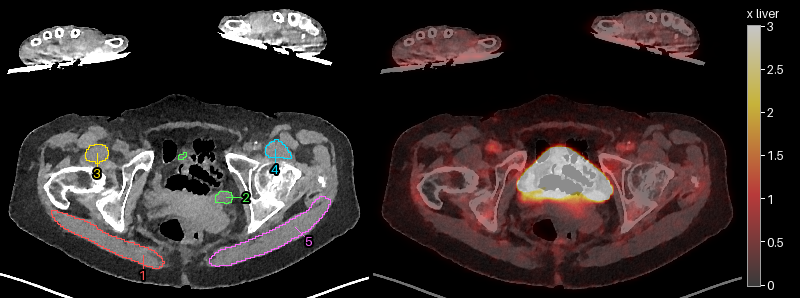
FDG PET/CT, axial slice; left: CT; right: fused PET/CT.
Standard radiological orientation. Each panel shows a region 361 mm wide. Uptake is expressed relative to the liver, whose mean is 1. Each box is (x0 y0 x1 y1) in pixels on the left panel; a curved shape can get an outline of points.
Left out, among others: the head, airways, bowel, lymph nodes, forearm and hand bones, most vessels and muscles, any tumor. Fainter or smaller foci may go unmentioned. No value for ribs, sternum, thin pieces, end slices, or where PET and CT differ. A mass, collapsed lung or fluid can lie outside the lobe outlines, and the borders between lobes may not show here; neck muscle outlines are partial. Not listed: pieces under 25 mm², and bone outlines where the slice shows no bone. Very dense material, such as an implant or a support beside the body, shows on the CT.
Pelvis.
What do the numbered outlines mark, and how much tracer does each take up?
1: right gluteus maximus, mean uptake 0.2 times the liver's
2: urinary bladder
3: right iliopsoas, mean uptake 0.2 times the liver's
4: left iliopsoas, mean uptake 0.3 times the liver's
5: left gluteus maximus, mean uptake 0.2 times the liver's
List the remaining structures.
Left femoral artery: (254 141 261 149)
Right femoral artery: (114 141 121 149)
Left femoral vein: (243 142 253 151)
Right femoral vein: (120 142 128 152)
Left acetabulum, superior pubic ramus and ischium: outline 226,152 257,161 258,167 252,174 252,191 283,203 277,213 252,233 249,233 252,220 249,200 238,175 227,168; mean uptake 0.6 times the liver's
Right acetabulum, superior pubic ramus and ischium: outline 146,149 154,151 154,160 149,170 138,170 132,177 123,206 123,229 118,231 104,222 97,201 109,192 120,190 123,166; mean uptake 0.5 times the liver's
Left femur: (255 163 327 200); mean uptake 0.2 times the liver's
Right femur: (43 166 105 208); mean uptake 0.2 times the liver's
Increased uptake in or close to the urinary bladder lies at (144 147 239 201); peak above 3 times the liver's mean, the top of the scale. The bladder's area of uptake on PET is larger than its outline on the CT.